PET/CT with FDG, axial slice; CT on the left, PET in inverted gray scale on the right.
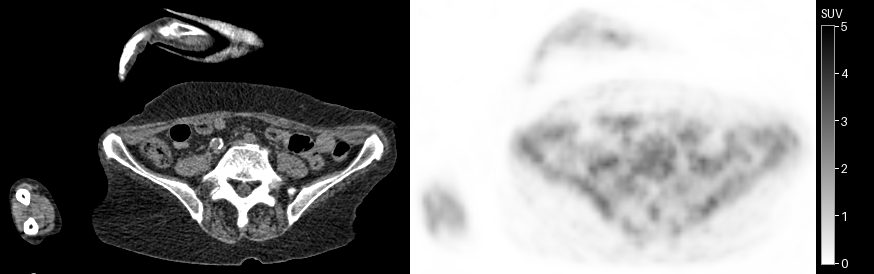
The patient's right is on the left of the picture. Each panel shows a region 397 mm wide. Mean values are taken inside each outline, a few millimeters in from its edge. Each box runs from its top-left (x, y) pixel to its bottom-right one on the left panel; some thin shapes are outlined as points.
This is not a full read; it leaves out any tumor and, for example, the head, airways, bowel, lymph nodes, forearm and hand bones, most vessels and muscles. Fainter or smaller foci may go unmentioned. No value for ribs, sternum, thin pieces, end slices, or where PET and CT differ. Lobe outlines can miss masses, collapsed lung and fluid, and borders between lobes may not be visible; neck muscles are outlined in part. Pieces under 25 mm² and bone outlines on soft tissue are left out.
The slice passes through the pelvis.
Left common iliac artery: (244, 132) to (257, 140). The right iliac artery is at (210, 138) to (223, 147). Left iliac vein: (235, 137) to (255, 143). The right iliac vein is at (212, 148) to (220, 154). Left paraspinal muscles (250, 208) to (285, 239): mean SUV 1.1. Right paraspinal muscles, (206, 201) to (235, 240), mean SUV 1.1. Left gluteus medius outline (364, 168) (368, 168) (365, 176) (335, 194) (325, 204) (309, 210) (316, 198) (353, 172): mean SUV 1.0. The right gluteus medius is at (127, 171) to (178, 204). Left psoas muscle (276, 152) to (305, 176): mean SUV 2.2. The left iliacus muscle is at (309, 175) to (328, 183). Right psoas muscle (176, 154) to (211, 174): mean SUV 2.5. The right iliacus muscle is at (159, 175) to (171, 177). Left iliac bone outline (372, 134) (377, 135) (382, 143) (379, 157) (316, 196) (289, 224) (287, 208) (299, 192) (345, 171): mean SUV 2.0. Right iliac bone outline (109, 134) (120, 137) (129, 156) (144, 171) (186, 184) (202, 203) (200, 224) (183, 201) (168, 188) (109, 156) (102, 143): mean SUV 2.2. Sacrum: (289, 188) to (294, 194). Vertebra (204, 144) to (280, 227): mean SUV 2.2.